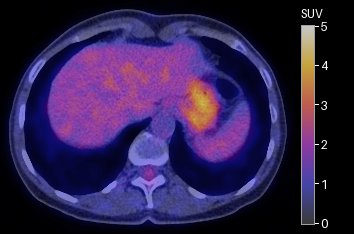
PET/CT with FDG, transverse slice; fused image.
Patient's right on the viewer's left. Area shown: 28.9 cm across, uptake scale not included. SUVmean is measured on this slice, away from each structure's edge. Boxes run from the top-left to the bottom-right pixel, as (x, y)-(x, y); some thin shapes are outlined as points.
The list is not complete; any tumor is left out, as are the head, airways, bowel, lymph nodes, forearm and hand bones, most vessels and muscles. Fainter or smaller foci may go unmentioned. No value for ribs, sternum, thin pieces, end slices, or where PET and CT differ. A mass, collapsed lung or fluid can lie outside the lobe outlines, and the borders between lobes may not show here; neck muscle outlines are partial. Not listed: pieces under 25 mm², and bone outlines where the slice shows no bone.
Level of the lung bases and upper abdomen.
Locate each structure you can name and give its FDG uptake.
On this slice:
Liver: (48, 43)-(204, 145); mean SUV 2.0
Lower lobe of the left lung: outline (236, 53) (241, 53) (257, 69) (266, 87) (269, 140) (257, 171) (246, 183) (232, 191) (208, 194) (194, 188) (174, 169) (170, 144) (178, 123) (181, 140) (205, 163) (232, 160) (247, 145) (253, 128) (253, 110) (247, 93) (232, 75) (217, 68) (222, 56); mean SUV 0.5
Lower lobe of the right lung: outline (88, 40) (89, 43) (64, 61) (50, 80) (46, 119) (53, 133) (43, 133) (39, 141) (47, 146) (59, 142) (74, 149) (106, 149) (128, 127) (145, 120) (149, 122) (133, 136) (123, 166) (106, 186) (74, 194) (57, 189) (34, 168) (25, 140) (25, 112) (34, 81) (45, 64) (67, 47); mean SUV 0.5
Upper lobe of the left lung: (202, 38)-(238, 55)
Spleen: (194, 103)-(249, 159); mean SUV 1.9
Stomach with its contents: (167, 83)-(218, 134); mean SUV 3.3
Aorta: (151, 115)-(175, 137); mean SUV 1.2
Left paraspinal muscles: (154, 184)-(204, 212); mean SUV 0.7
Right paraspinal muscles: (91, 186)-(143, 211); mean SUV 0.8
Vertebra: (128, 146)-(167, 165) and outline (136, 178) (143, 178) (145, 181) (154, 178) (163, 180) (163, 183) (154, 186) (150, 192) (152, 206) (148, 206) (145, 190) (140, 185) (134, 185) (133, 181)
Right ribs: (28, 61)-(44, 82) and (19, 106)-(24, 128) and (22, 150)-(35, 174) and (102, 181)-(116, 191) and (56, 190)-(76, 202)
Left ribs: (231, 40)-(244, 52) and (261, 70)-(270, 88) and (270, 106)-(275, 122) and (267, 140)-(273, 159) and (236, 180)-(253, 194) and (188, 187)-(204, 197)